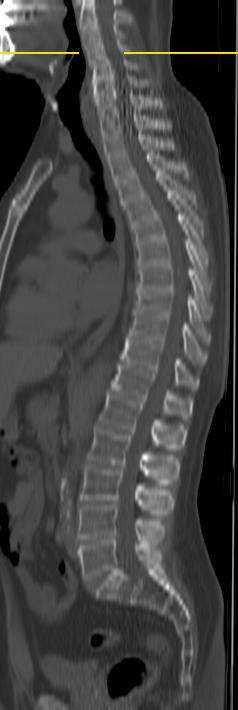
The yellow line on this side view shows where the following axial slice lies.
The line crosses the C4 vertebral body.
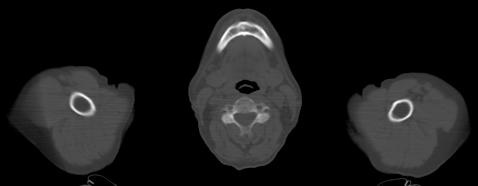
Axial CT, bone window.
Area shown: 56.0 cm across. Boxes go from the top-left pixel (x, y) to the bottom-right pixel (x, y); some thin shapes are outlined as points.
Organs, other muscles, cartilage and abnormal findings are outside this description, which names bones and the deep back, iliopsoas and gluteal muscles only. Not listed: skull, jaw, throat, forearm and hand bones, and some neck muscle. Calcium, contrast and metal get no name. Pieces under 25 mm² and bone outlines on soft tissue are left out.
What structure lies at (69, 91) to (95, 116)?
Right humerus.
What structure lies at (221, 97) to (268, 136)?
C4 vertebra.
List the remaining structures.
Left humerus: (387, 99) to (413, 122)